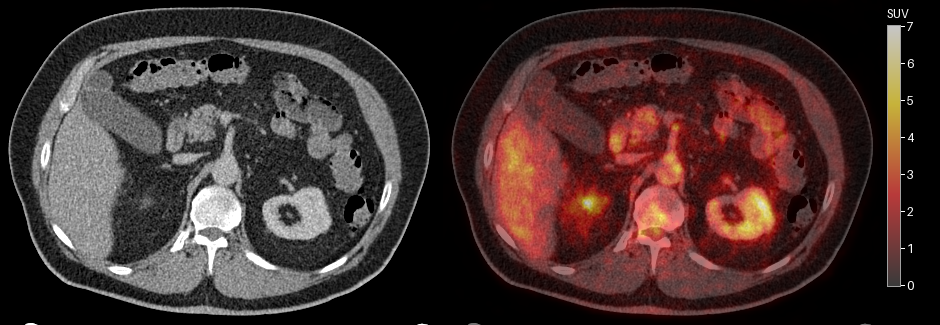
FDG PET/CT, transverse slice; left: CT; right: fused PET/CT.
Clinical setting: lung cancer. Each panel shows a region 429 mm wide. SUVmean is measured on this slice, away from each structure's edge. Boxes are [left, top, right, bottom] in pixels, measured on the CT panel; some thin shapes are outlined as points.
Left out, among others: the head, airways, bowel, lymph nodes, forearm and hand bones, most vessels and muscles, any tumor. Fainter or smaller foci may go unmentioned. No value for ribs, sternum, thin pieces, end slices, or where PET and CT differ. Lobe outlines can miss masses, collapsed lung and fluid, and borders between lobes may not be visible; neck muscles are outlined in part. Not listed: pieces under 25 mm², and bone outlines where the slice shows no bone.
The slice passes through the abdomen.
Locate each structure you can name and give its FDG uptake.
On this slice:
- Gallbladder: [78, 73, 157, 149]; SUVmean 1.0
- Left kidney: [262, 187, 331, 239]; SUVmean 3.9
- Right kidney: [143, 199, 150, 206]
- Liver: [48, 100, 124, 256]; SUVmean 2.6
- Pancreas: [186, 103, 219, 141]; SUVmean 2.7
- Aorta: [211, 156, 239, 184]; SUVmean 3.1
- Inferior vena cava: [172, 153, 196, 164]
- Left deep back muscles: [217, 250, 297, 295]; SUVmean 0.9
- Right deep back muscles: [135, 250, 205, 289]; SUVmean 0.9
- Vertebra: [191, 190, 241, 229] and outline 197,236 205,237 211,242 218,239 224,239 227,242 227,246 217,247 214,251 211,272 209,270 208,247 201,242 197,242 195,239; SUVmean 2.9
- Right ribs: [41, 142, 48, 164] and [52, 225, 71, 247] and [171, 228, 190, 250] and [109, 267, 130, 273]
- Left ribs: [380, 182, 390, 207] and [245, 250, 276, 269] and [322, 256, 347, 272]
On PET there is increased uptake at [298, 222, 309, 231] and [310, 196, 326, 219], in or next to the left kidney (brightest of these: peak SUV 6.7 in this picture). On PET there is increased uptake at [139, 198, 150, 209], in or next to the right kidney (peak above SUV 7, the top of the scale).